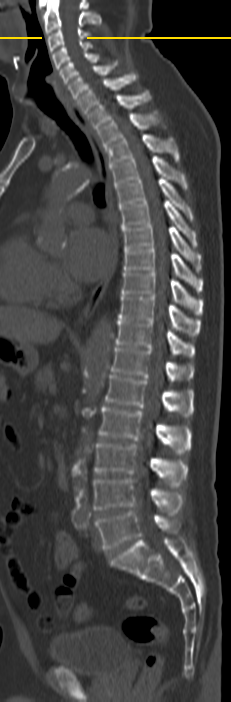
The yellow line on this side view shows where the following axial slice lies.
Level: C3.
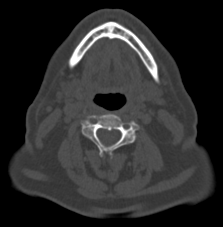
Axial CT, bone window.
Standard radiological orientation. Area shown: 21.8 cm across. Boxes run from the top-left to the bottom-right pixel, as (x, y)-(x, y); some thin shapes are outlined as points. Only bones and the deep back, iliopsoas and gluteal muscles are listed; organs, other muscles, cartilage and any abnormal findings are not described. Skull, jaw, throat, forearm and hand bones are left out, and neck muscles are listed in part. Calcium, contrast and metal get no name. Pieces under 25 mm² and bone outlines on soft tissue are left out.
Labeled structures:
C3 vertebra: (82, 114)-(138, 156)